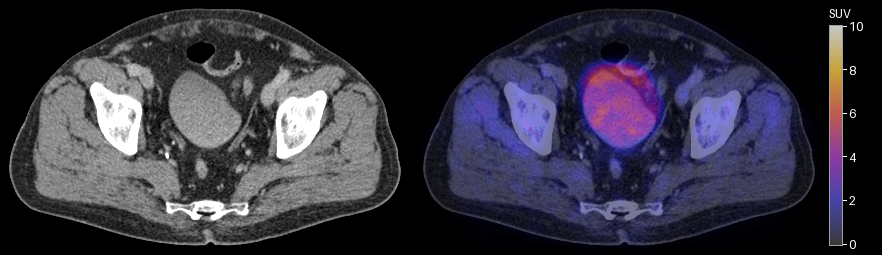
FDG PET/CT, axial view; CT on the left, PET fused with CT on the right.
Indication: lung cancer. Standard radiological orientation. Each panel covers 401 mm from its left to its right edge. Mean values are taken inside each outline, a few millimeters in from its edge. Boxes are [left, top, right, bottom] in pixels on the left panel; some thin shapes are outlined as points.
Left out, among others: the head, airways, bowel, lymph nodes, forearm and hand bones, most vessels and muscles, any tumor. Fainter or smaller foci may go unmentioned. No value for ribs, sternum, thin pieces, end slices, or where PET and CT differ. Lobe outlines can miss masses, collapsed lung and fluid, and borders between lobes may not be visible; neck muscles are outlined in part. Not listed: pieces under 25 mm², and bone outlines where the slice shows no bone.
Pelvis.
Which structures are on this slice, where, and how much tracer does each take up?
Structures:
- Urinary bladder: [176, 72, 217, 91]; peak SUV 6.0 in this picture
- Left external iliac or femoral artery: [273, 70, 290, 86]
- Right external iliac or femoral artery: [127, 64, 140, 75]
- Left external iliac or femoral vein: [261, 81, 277, 105]
- Right external iliac or femoral vein: [139, 69, 153, 88]
- Left gluteus maximus: [251, 170, 375, 220]; SUVmean 0.6
- Right gluteus maximus: [36, 156, 164, 220]; SUVmean 0.7
- Left gluteus medius: [298, 98, 375, 174]; SUVmean 1.1
- Right gluteus medius: [39, 96, 90, 169]; SUVmean 1.0
- Left gluteus minimus: outline 339,93 349,98 343,128 326,146 307,154 308,147 328,122; SUVmean 1.2
- Right gluteus minimus: [65, 87, 112, 149]; SUVmean 1.9
- Left iliopsoas: [279, 67, 338, 95]; SUVmean 0.9
- Right iliopsoas: [81, 59, 138, 97]; SUVmean 1.1
- Left ilium and acetabulum: [277, 91, 327, 157]; SUVmean 1.7
- Right ilium: [90, 83, 141, 154]; SUVmean 1.8
- Sacrum: [166, 201, 247, 219]; SUVmean 0.8
On PET there is increased uptake at [172, 65, 233, 94], in or next to the urinary bladder (peak SUV 6.0 in this picture).
There is also increased uptake at [177, 89, 239, 135] (peak SUV 5.3 in this picture).